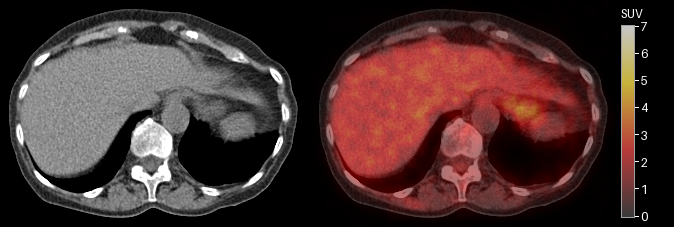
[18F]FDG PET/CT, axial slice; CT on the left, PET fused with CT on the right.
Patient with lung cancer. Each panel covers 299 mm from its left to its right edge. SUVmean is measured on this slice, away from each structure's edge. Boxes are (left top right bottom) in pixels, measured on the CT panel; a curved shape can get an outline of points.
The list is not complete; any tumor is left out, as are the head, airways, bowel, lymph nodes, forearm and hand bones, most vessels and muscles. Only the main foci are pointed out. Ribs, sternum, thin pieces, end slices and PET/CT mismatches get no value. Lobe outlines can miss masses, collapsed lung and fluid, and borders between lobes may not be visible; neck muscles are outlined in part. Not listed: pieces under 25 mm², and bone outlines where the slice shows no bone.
Level of the lung bases and upper abdomen.
Liver, (21 43 210 169), mean SUV 2.5. Lower lobe of the left lung, (178 118 277 185), mean SUV 0.4, well below the liver. Lower lobe of the right lung outline 146,111 148,113 131,129 125,156 110,179 85,191 67,190 52,182 91,174 109,153 127,121: mean SUV 0.7, well below the liver. The spleen is at (220 112 253 139), mean SUV 1.7, below the liver. Stomach with its contents: (206 103 222 113). The aorta is at (161 103 190 133), mean SUV 1.4, below the liver. The IVC is at (131 100 150 111). The left paraspinal muscles are at (160 183 206 207), mean SUV 1.0. Right paraspinal muscles, (98 183 145 207), mean SUV 1.2. Vertebrae (parts of two levels) at (133 119 171 179) and (132 166 141 175) and (132 173 166 201). The right ribs are at (35 54 48 63) and (20 84 26 97) and (17 124 22 143) and (34 171 53 187) and (83 188 100 196). The left ribs are at (232 54 245 60) and (271 68 280 82) and (281 103 288 119) and (274 135 282 154) and (243 172 262 187) and (203 188 219 194).